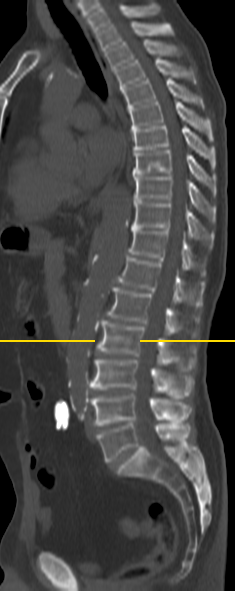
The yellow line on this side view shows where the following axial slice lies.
The slice is at L2.
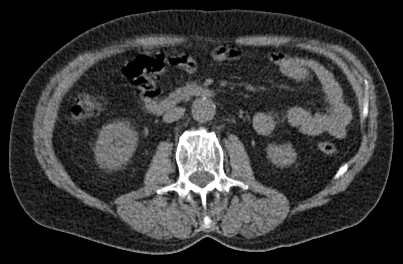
Transverse CT slice, soft-tissue window.
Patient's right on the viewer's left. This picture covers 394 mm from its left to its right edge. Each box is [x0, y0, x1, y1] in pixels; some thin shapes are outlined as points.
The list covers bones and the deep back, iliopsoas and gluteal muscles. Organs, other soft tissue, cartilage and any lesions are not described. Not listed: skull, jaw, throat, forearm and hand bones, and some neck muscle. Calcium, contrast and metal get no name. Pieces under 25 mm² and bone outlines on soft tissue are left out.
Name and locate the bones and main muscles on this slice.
| Structure | Location |
|---|---|
| L2 vertebra | outline 203,129 207,134 214,132 216,135 222,149 223,174 243,183 246,188 230,185 228,190 220,190 214,187 205,192 205,205 200,192 191,188 185,194 176,190 158,193 158,189 173,185 180,179 175,155 181,135 |
| left 11th rib | [335, 165, 346, 176] |
| left deep back muscles | [212, 189, 283, 234] |
| right deep back muscles | [123, 195, 199, 236] |
| left psoas | [226, 135, 251, 177] |
| right psoas | [146, 142, 171, 185] |